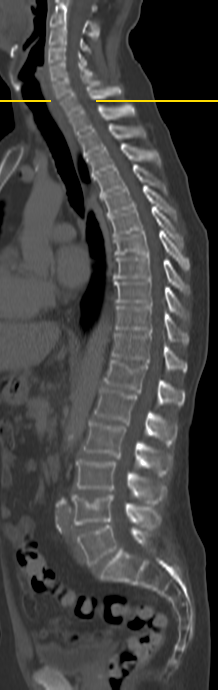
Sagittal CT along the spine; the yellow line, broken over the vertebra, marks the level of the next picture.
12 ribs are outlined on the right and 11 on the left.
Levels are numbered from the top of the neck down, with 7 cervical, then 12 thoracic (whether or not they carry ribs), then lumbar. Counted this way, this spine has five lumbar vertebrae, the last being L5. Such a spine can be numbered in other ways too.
The line crosses the C7 vertebral body.
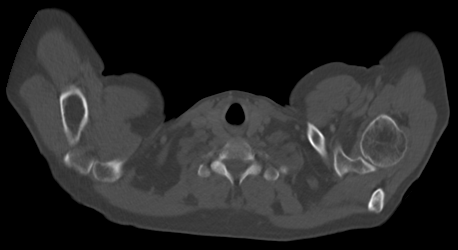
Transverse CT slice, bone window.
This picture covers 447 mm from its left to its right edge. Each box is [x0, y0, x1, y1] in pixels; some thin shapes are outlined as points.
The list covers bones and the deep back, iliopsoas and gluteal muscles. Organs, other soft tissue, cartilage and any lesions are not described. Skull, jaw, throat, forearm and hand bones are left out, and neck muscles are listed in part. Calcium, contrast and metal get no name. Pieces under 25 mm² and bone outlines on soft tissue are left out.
[{"structure": "C7", "location": "[211, 142, 253, 183] and [239, 165, 259, 183] and [200, 151, 213, 157] and [260, 153, 269, 158]"}, {"structure": "part of T1", "location": "[263, 167, 278, 180] and [197, 164, 209, 177]"}, {"structure": "left rib 1", "location": "[279, 167, 287, 172]"}, {"structure": "left clavicle", "location": "[307, 122, 326, 157]"}, {"structure": "right clavicle", "location": "[92, 158, 126, 180]"}, {"structure": "left humerus", "location": "[359, 113, 406, 167]"}, {"structure": "right humerus", "location": "[60, 85, 88, 150]"}, {"structure": "left scapula", "location": "[333, 147, 379, 176] and [368, 188, 385, 212]"}, {"structure": "right scapula", "location": "[63, 148, 92, 174]"}, {"structure": "left paraspinal muscles", "location": "[243, 178, 272, 209]"}, {"structure": "right paraspinal muscles", "location": "[199, 178, 227, 203]"}]